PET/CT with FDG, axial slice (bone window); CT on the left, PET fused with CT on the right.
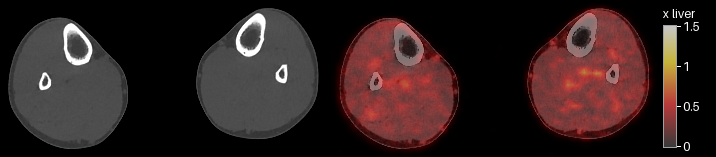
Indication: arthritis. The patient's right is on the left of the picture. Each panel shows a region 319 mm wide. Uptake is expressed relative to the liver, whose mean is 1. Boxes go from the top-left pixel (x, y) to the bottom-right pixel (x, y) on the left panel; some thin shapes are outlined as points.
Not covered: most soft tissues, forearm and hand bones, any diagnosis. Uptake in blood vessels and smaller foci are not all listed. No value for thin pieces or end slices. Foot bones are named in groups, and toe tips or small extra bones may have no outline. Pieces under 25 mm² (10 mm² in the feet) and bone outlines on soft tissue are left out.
Lower legs.
Left fibula at (275, 63) to (288, 84). The right fibula is at (38, 72) to (51, 90). Left tibia, (235, 12) to (266, 57), mean uptake 0.1 times the liver's. Right tibia, (63, 22) to (91, 65), mean uptake 0.1 times the liver's.